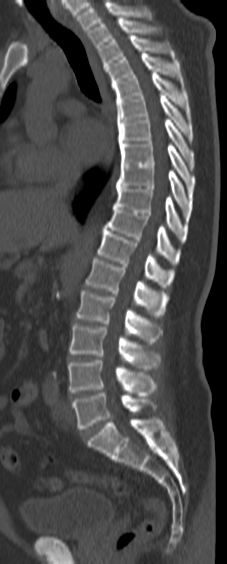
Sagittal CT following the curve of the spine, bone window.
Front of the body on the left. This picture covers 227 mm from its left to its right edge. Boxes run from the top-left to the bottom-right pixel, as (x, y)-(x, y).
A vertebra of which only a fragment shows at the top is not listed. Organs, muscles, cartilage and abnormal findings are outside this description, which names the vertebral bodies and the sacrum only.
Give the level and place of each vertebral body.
[{"structure": "C7", "location": "(67, 0)-(86, 13) (cut by the top edge)"}, {"structure": "T1", "location": "(79, 11)-(97, 28)"}, {"structure": "T2", "location": "(89, 27)-(110, 44)"}, {"structure": "T3", "location": "(99, 43)-(119, 63)"}, {"structure": "T4", "location": "(108, 61)-(130, 80)"}, {"structure": "T5", "location": "(115, 79)-(139, 99)"}, {"structure": "T6", "location": "(120, 99)-(146, 119)"}, {"structure": "T7", "location": "(118, 120)-(149, 140)"}, {"structure": "T8", "location": "(122, 144)-(153, 164)"}, {"structure": "T9", "location": "(120, 166)-(153, 186)"}, {"structure": "T10", "location": "(118, 189)-(153, 212)"}, {"structure": "T11", "location": "(110, 211)-(145, 236)"}, {"structure": "T12", "location": "(99, 233)-(134, 262)"}, {"structure": "L1", "location": "(87, 261)-(123, 290)"}, {"structure": "L2", "location": "(78, 291)-(112, 320)"}, {"structure": "L3", "location": "(70, 327)-(106, 353)"}, {"structure": "L4", "location": "(68, 360)-(102, 390)"}, {"structure": "L5", "location": "(73, 394)-(108, 428)"}, {"structure": "sacrum and coccyx", "location": "(87, 417)-(184, 554)"}]